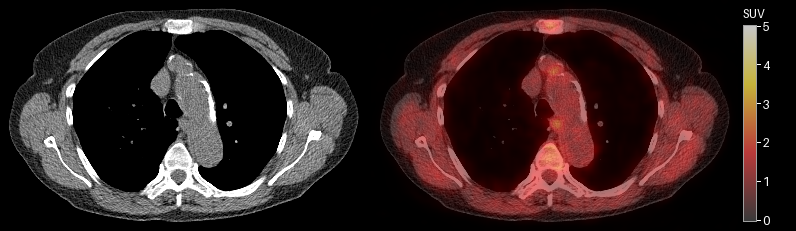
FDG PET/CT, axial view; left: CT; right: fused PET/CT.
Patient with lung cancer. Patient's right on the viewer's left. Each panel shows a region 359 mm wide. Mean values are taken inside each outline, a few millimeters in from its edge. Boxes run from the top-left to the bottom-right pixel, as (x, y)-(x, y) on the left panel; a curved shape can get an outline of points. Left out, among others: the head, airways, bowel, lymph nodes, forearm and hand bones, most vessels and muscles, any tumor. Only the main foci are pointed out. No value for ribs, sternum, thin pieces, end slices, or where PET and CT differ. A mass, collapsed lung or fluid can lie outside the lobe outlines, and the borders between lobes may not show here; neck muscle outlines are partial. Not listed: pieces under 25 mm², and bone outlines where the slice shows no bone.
Chest.
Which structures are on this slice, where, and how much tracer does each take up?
Structures:
Left upper lobe: (175, 30)-(285, 189); SUVmean 0.3
Right upper lobe: (74, 32)-(176, 191); SUVmean 0.3
Aorta: (175, 70)-(222, 166); SUVmean 1.3
Left deep back muscles: (183, 190)-(210, 205); SUVmean 1.0
Right deep back muscles: (146, 190)-(174, 206); SUVmean 1.0
Left scapula: outline (312, 130) (320, 132) (319, 138) (311, 140) (301, 157) (272, 183) (269, 183) (279, 171) (291, 164) (301, 154)
Right scapula: (44, 136)-(89, 184)
Sternum: (166, 19)-(193, 33)
Vertebrae (parts of two levels): (165, 143)-(191, 168) and outline (168, 166) (177, 167) (168, 173) (177, 186) (188, 176) (185, 169) (180, 168) (185, 167) (190, 170) (193, 182) (204, 187) (208, 196) (188, 185) (181, 189) (169, 186) (151, 199) (149, 193) (165, 180) and (177, 193)-(181, 203)
Right ribs: (85, 50)-(105, 69) and (66, 84)-(74, 95) and (66, 107)-(73, 125) and (78, 149)-(99, 183) and (145, 164)-(164, 192)
Left ribs: (274, 67)-(285, 83) and (286, 101)-(291, 117) and (277, 133)-(285, 152) and outline (195, 165) (205, 181) (217, 190) (225, 192) (242, 189) (262, 180) (247, 194) (218, 196) (194, 178) (192, 170)